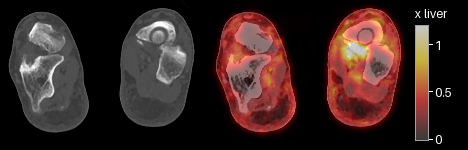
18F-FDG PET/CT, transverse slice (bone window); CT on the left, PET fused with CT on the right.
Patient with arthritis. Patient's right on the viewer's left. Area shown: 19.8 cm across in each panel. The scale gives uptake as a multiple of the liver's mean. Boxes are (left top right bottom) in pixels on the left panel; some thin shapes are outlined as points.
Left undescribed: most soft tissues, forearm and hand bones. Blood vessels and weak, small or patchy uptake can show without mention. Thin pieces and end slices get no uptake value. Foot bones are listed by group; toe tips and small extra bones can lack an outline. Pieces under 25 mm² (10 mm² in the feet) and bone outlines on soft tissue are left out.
The slice passes through the ankles or feet.
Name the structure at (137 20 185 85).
Left tarsal bones, mean uptake 0.2 times the liver's.
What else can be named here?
Right tarsal bones: (19 23 64 111) and (60 104 64 108); mean uptake 0.2 times the liver's
A focus of increased uptake lies in the left ankle or foot, next to the left tarsal bones, at (135 41 160 59); peak over 1.2 x liver, where the scale ends. Blood vessels and other physiologic uptake can look like this, as can disease.